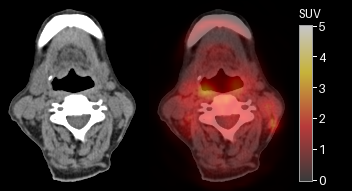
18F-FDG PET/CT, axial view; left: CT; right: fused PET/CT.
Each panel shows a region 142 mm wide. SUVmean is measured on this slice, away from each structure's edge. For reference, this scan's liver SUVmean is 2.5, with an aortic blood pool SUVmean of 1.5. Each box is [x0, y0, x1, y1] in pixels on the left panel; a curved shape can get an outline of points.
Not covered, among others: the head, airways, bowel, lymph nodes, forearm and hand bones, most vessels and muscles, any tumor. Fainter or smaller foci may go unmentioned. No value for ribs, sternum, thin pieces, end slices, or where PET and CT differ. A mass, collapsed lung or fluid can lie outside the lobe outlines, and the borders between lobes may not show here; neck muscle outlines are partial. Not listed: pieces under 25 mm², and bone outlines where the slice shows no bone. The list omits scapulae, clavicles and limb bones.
Level of the middle cervical spine.
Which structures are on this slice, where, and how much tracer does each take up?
Cervical vertebra, [50, 95, 106, 138], SUVmean 1.8.